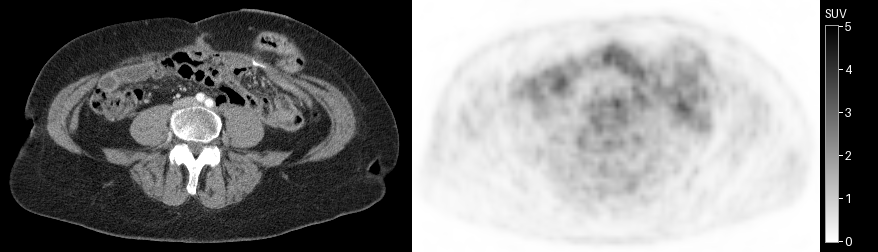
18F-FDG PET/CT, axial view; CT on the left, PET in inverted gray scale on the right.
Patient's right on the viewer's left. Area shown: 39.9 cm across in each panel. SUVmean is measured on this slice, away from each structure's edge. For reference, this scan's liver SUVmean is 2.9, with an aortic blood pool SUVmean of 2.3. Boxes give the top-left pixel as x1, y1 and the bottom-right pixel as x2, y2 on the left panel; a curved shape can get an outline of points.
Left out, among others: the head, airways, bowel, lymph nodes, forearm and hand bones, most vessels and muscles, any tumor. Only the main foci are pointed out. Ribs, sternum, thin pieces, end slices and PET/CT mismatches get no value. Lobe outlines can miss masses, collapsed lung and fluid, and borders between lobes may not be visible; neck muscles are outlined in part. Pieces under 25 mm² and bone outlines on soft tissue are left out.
The slice passes through the abdomen.
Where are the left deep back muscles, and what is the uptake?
At x1=201 y1=159 x2=258 y2=206; SUVmean 1.1.
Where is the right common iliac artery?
At x1=195 y1=93 x2=203 y2=100.
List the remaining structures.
Right psoas: x1=132 y1=106 x2=169 y2=145; SUVmean 1.0
Vertebrae (parts of two levels): x1=170 y1=107 x2=221 y2=141 and x1=170 y1=147 x2=181 y2=160 and outline 182,149 188,150 195,161 204,150 212,153 217,161 214,165 205,163 201,166 192,194 187,189 189,169 175,160 and x1=213 y1=149 x2=218 y2=161; SUVmean 1.9
Left common iliac artery: x1=205 y1=98 x2=212 y2=106
Right deep back muscles: x1=133 y1=158 x2=184 y2=203; SUVmean 1.0
Left psoas: x1=225 y1=106 x2=261 y2=145; SUVmean 1.2